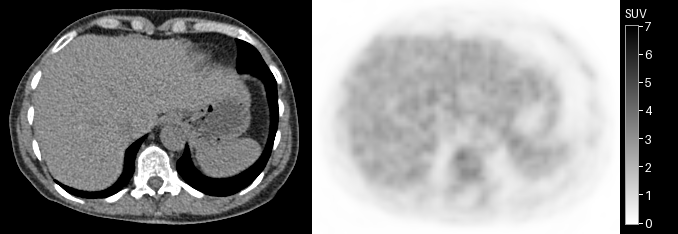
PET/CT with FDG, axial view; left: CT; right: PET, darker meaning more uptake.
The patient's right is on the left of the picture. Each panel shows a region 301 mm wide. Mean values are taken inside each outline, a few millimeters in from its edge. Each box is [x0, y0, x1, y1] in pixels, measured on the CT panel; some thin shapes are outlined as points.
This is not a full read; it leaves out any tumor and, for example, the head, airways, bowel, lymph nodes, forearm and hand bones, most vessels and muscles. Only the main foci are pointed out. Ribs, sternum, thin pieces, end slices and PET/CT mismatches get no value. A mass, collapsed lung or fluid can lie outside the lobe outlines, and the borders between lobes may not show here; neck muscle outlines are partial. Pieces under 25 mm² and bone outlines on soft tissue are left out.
Level of the lung bases and upper abdomen.
The liver is at [34, 34, 240, 190], SUVmean 2.2. The left lower lobe is at outline 262,68 269,69 274,76 278,108 274,141 264,167 249,184 230,195 208,195 195,189 176,167 185,148 192,167 201,176 213,180 237,177 251,168 264,153 272,130 272,108 264,80 253,73, SUVmean 0.7. The right lower lobe is at outline 139,139 134,170 117,192 88,198 74,195 62,187 85,193 107,190 121,178 128,148. The left upper lobe is at [236, 40, 266, 72]. Spleen, [196, 139, 260, 178], SUVmean 2.0. Stomach [184, 83, 251, 150]: SUVmean 1.7. The aorta is at [159, 125, 184, 150], SUVmean 1.5. The inferior vena cava is at [127, 123, 141, 135]. Left deep back muscles, [161, 194, 218, 213], SUVmean 1.0. Right deep back muscles, [108, 197, 154, 213], SUVmean 0.9. Vertebra [131, 146, 180, 198]: SUVmean 2.6. The right ribs are at [53, 31, 75, 50] and [31, 71, 40, 87] and [28, 106, 32, 122] and [33, 140, 40, 159] and [54, 183, 81, 201] and [105, 191, 124, 201]. The left ribs are at [238, 31, 249, 41] and [270, 65, 280, 82] and [279, 99, 283, 113] and [275, 129, 280, 147] and [241, 173, 263, 193] and [174, 173, 203, 196].